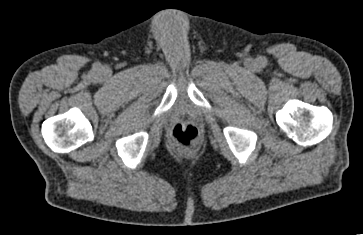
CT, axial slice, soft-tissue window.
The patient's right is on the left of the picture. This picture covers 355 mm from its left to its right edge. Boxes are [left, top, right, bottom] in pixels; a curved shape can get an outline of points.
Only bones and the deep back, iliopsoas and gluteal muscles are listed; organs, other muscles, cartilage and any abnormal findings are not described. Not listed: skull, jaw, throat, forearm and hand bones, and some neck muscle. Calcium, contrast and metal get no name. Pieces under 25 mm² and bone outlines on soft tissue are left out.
Pelvis.
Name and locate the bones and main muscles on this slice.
[{"structure": "left ischium", "location": "[223, 127, 256, 163]"}, {"structure": "left pubic bone", "location": "[188, 82, 210, 110]"}, {"structure": "right ischium", "location": "[115, 131, 148, 167]"}, {"structure": "right pubic bone", "location": "[154, 84, 176, 115]"}, {"structure": "left femur", "location": "[276, 99, 333, 145]"}, {"structure": "right femur", "location": "[41, 108, 92, 152]"}, {"structure": "left gluteus maximus", "location": "[205, 147, 333, 207]"}, {"structure": "right gluteus maximus", "location": "[63, 165, 171, 209]"}, {"structure": "left iliopsoas", "location": "[271, 79, 294, 101]"}, {"structure": "right iliopsoas", "location": "[71, 91, 90, 110]"}]